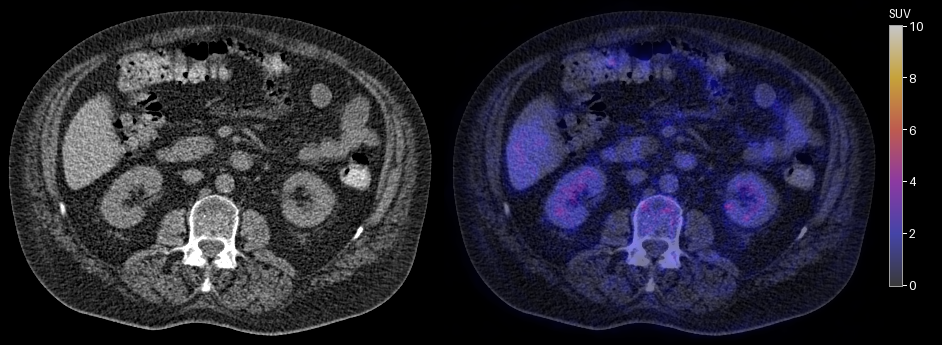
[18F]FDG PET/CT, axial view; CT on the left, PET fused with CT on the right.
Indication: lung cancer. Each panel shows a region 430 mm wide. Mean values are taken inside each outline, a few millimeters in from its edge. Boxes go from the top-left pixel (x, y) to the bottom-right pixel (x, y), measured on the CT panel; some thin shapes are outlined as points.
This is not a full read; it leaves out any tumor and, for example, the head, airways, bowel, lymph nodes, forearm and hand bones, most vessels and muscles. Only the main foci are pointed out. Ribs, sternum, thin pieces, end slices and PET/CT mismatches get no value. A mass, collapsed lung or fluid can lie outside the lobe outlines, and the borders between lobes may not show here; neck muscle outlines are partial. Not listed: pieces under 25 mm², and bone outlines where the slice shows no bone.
The slice passes through the abdomen.
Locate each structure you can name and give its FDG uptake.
Left kidney, (281, 172) to (334, 226), mean SUV 2.0. Right kidney, (99, 166) to (162, 226), mean SUV 2.3. Liver (63, 95) to (118, 189): mean SUV 1.8. Pancreas, (175, 137) to (214, 160), mean SUV 1.3. The aorta is at (215, 174) to (234, 193), mean SUV 1.7. IVC, (183, 169) to (203, 182), mean SUV 1.3. The left paraspinal muscles are at (218, 263) to (286, 310), mean SUV 0.7. Right paraspinal muscles (127, 258) to (197, 302): mean SUV 0.7. Left psoas muscle, (243, 210) to (268, 248), mean SUV 0.9. Right psoas muscle, (158, 209) to (183, 245), mean SUV 0.8. The vertebrae (parts of two levels) are at (170, 195) to (243, 268) and (190, 257) to (203, 265) and (215, 258) to (228, 266) and (203, 280) to (209, 290), mean SUV 2.1. Left rib at (353, 227) to (362, 237).